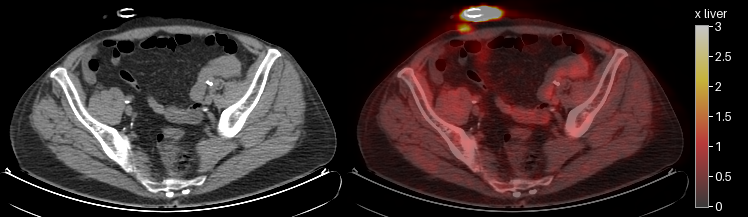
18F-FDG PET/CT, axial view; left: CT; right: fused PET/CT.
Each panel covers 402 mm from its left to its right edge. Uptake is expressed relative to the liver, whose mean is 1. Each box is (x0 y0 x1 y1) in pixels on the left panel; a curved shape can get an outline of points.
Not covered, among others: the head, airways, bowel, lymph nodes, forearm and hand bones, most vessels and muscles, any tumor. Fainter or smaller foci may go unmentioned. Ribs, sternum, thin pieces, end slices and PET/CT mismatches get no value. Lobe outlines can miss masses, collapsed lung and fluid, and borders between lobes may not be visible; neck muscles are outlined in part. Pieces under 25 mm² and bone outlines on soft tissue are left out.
Pelvis.
| Structure | Location | Uptake |
|---|---|---|
| left external iliac artery | (206 77 212 84) | - |
| right iliac artery | (125 96 131 103) | - |
| left external iliac vein | (204 95 211 104) | - |
| right iliac vein | (125 106 132 114) | - |
| left gluteus maximus | outline 285,133 295,136 290,149 224,185 216,188 207,185 209,177 221,165 243,151 | mean uptake 0.4 times the liver's |
| right gluteus maximus | outline 52,145 68,147 132,178 145,192 134,193 82,175 58,159 50,150 | mean uptake 0.4 times the liver's |
| left gluteus medius | (241 68 301 145) | mean uptake 0.4 times the liver's |
| right gluteus medius | (33 95 101 155) | mean uptake 0.4 times the liver's |
| left gluteus minimus | outline 277,60 281,62 282,70 273,98 262,114 248,121 249,114 266,86 271,66 | mean uptake 0.5 times the liver's |
| right gluteus minimus | outline 54,83 60,88 85,130 75,126 66,117 52,90 | - |
| left iliopsoas | outline 262,55 263,60 249,87 234,104 224,107 212,98 209,89 215,81 244,80 | mean uptake 0.5 times the liver's |
| right iliopsoas | (75 83 123 124) | mean uptake 0.7 times the liver's |
| left ilium | outline 270,49 278,51 279,56 269,68 257,102 239,130 232,136 224,136 219,129 223,111 245,95 | mean uptake 0.6 times the liver's |
| right ilium | outline 57,68 65,70 82,107 92,117 114,129 121,138 127,151 125,167 109,157 95,135 76,116 63,88 51,77 51,73 | mean uptake 0.6 times the liver's |
| sacrum | (140 176 204 196) and (123 139 128 146) | - |
Further areas of uptake in the abdomen or pelvis: (113 6 154 21) and (113 26 121 30); brightest of these: peak above 3 times the liver's mean, the top of the scale.